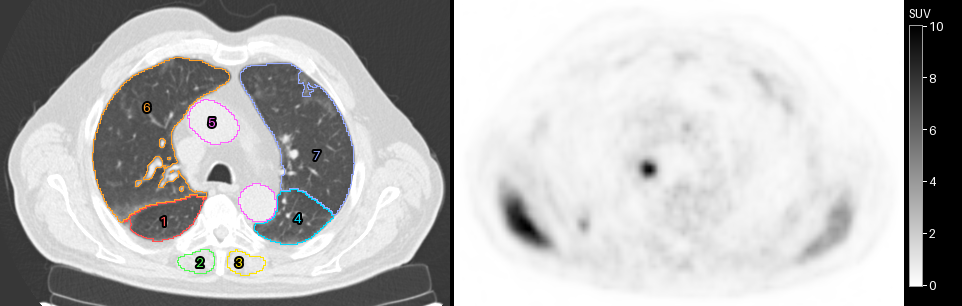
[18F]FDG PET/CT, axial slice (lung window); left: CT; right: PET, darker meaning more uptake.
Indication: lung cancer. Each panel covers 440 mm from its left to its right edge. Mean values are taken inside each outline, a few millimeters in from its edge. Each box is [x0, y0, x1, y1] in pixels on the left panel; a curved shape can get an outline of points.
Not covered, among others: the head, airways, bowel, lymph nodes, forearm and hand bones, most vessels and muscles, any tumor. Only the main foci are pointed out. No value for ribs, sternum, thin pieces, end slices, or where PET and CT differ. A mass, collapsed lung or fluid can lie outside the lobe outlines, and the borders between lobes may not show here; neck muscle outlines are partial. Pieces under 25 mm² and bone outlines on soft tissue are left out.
Chest.
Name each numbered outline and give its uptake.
1: right lower lobe, SUVmean 0.6 away from the focus
2: right deep back muscles, SUVmean 1.0
3: left deep back muscles, SUVmean 1.0
4: left lower lobe, SUVmean 0.6
5: aorta, SUVmean 1.2
6: right upper lobe, SUVmean 0.5
7: left upper lobe, SUVmean 0.5
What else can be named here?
Left scapula: outline 388,187 396,188 397,196 377,211 366,234 340,256 340,269 313,273 315,267 327,264 365,231 379,196
Right scapula: outline 52,175 59,175 63,179 70,209 80,225 103,248 122,257 124,261 97,255 98,245 74,221 62,193 49,184 48,178
Sternum: [214, 45, 246, 65]
Vertebrae (parts of two levels): [210, 196, 227, 203] and outline 227,201 235,211 235,230 250,240 257,252 250,253 230,244 221,246 228,235 223,224 212,228 214,244 199,247 187,255 182,252 188,242 205,232 207,216 231,215 and [205, 201, 212, 213] and [216, 250, 224, 275]; SUVmean 1.2
Right ribs: [130, 48, 161, 73] and [86, 100, 102, 139] and outline 95,197 133,243 157,251 141,253 118,241 101,221 93,202 and [175, 216, 203, 247]
Left ribs: outline 295,54 309,57 330,82 330,87 342,105 343,113 322,82 308,75 303,66 296,63 and [351, 163, 363, 207] and [239, 218, 263, 247] and [290, 234, 333, 258]
An area of increased uptake lies in the chest, right of the midline, next to the right scapula, covering [45, 186, 99, 250]; peak above SUV 10, the top of the scale. A focus of increased uptake lies in the chest, right of the midline, next to the right upper lobe, at [184, 158, 203, 179]; peak SUV 9.8 in this picture. A focus of increased uptake lies at the edge of the right lower lobe, at [125, 219, 134, 230]; peak SUV 4.1 in this picture. There is a focus of increased uptake in the chest, left of the midline, next to the left scapula (peak SUV 4.0 in this picture), at [349, 202, 396, 256].